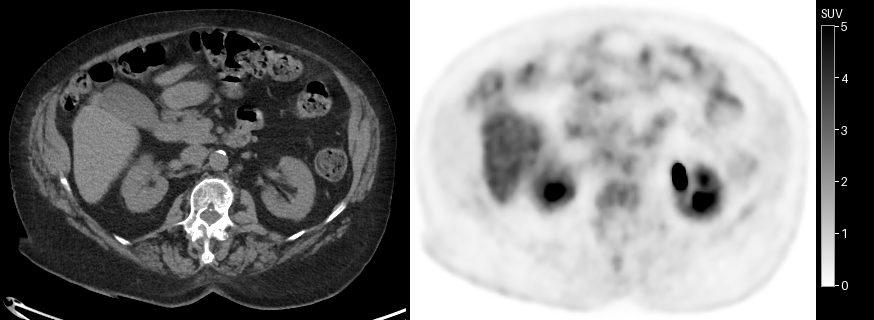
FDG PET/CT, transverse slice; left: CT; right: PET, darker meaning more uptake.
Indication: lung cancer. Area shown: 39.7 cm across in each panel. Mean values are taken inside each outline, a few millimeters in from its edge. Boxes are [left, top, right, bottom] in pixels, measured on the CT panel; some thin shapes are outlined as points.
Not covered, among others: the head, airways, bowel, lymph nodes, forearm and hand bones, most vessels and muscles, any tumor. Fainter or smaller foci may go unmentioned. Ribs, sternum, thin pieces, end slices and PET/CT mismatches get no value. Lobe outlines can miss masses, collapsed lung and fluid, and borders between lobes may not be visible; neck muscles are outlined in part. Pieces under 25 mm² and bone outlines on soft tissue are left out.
Abdominal level.
Outlined structures:
Gallbladder: [99, 84, 153, 127]; SUVmean about 0.7
Left kidney: [262, 156, 315, 218]; SUVmean about 3.7
Right kidney: [120, 154, 167, 212]; SUVmean about 4.6
Liver: [73, 96, 139, 203] and [156, 64, 192, 84]; SUVmean about 3.1
Pancreas: [177, 111, 215, 143]; SUVmean about 1.7
Stomach: [163, 82, 209, 107]; SUVmean about 2.0
Aorta: [210, 150, 227, 169]; SUVmean about 2.2
Inferior vena cava: [182, 145, 207, 163]; SUVmean about 2.2
Left deep back muscles: [215, 234, 273, 274]; SUVmean about 0.8
Right deep back muscles: [141, 238, 199, 274]; SUVmean about 0.6
Left psoas: [237, 191, 254, 221]; SUVmean about 0.8
Right psoas: [168, 197, 180, 223]
Vertebrae (parts of two levels): [181, 179, 232, 234] and [193, 230, 201, 239] and [213, 230, 222, 239] and [202, 244, 213, 262]; SUVmean about 2.4
Right ribs: [62, 180, 70, 193] and [116, 237, 128, 244]
Left ribs: [328, 205, 344, 220] and [289, 232, 303, 239]
On PET there is increased uptake at [262, 163, 277, 190], [282, 192, 304, 211] and [290, 175, 297, 185], in or next to the left kidney (brightest of these: peak over SUV 5, where the scale ends). On PET there is increased uptake at [134, 183, 156, 201], in or next to the right kidney (peak over SUV 5, where the scale ends).